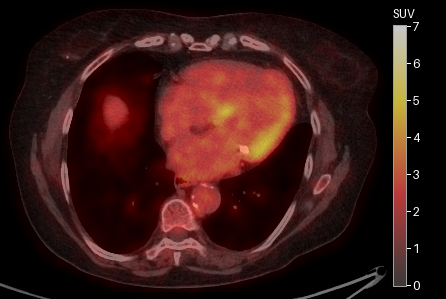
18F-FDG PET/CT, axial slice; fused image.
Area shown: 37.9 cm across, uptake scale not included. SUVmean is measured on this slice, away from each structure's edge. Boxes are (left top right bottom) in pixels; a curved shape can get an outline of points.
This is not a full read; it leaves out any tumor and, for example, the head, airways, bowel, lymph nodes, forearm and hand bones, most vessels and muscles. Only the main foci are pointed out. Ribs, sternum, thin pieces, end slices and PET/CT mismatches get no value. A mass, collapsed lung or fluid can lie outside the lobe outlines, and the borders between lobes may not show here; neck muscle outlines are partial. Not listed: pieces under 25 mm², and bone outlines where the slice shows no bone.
Chest.
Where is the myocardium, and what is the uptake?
Outline 265,70 277,71 290,82 295,97 295,116 275,150 260,162 247,164 240,159 264,147 285,116 287,99 282,84 270,77 261,79 235,107 220,113 213,122 209,115 241,82; SUVmean 3.0.
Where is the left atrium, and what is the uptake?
At (170 129 239 175); SUVmean 2.7.
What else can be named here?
Vertebrae (parts of two levels): (162 199 194 232) and (147 237 208 258) and (174 251 180 261); SUVmean 1.8
Sternum: (189 42 209 49)
Right middle lobe: (73 53 159 132); SUVmean 0.7
Right lower lobe: (68 112 173 252); SUVmean 0.6
Right ventricle: (182 59 261 115); SUVmean 2.4
Right atrium: (157 84 205 139); SUVmean 2.4
Right deep back muscles: (141 251 171 268); SUVmean 1.2
Right ribs: (80 51 110 82) and (62 110 71 135) and (62 165 69 202) and (89 243 134 260)
Left scapula: (314 175 330 193)
Left ribs: (284 59 311 92) and (311 114 319 136) and (304 158 311 179) and outline 292,207 288,220 273,241 265,248 251,252 266,241
Left deep back muscles: (182 251 222 266); SUVmean 0.8
Aorta: (191 184 221 214); SUVmean 2.4
Liver: (107 101 123 122)
Left ventricle: (213 78 286 157); SUVmean 3.0
Left lower lobe: (204 124 310 249); SUVmean 0.6